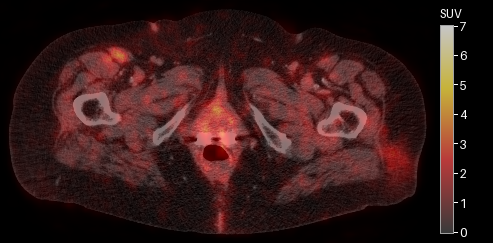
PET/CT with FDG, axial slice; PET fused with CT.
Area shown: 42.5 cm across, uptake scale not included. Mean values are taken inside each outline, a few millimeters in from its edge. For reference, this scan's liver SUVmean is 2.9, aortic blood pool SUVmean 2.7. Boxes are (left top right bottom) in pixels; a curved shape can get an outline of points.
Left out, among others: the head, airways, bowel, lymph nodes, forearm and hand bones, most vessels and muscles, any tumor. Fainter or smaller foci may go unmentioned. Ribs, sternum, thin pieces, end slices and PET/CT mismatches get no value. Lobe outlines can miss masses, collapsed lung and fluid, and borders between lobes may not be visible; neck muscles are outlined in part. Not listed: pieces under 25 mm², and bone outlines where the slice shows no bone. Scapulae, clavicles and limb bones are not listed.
Pelvic level.
Left gluteus maximus, (284 148 377 199), mean SUV 0.8. Right gluteus maximus, (62 136 160 185), mean SUV 0.8. The left pelvic bone is at outline 249,103 260,111 270,126 291,140 289,155 267,144, mean SUV 0.5. The right pelvic bone is at outline 186,103 189,103 188,112 175,126 171,135 153,145 149,134 171,120.